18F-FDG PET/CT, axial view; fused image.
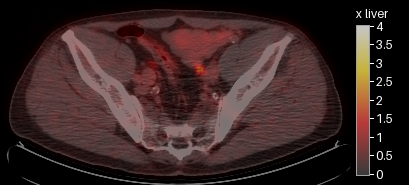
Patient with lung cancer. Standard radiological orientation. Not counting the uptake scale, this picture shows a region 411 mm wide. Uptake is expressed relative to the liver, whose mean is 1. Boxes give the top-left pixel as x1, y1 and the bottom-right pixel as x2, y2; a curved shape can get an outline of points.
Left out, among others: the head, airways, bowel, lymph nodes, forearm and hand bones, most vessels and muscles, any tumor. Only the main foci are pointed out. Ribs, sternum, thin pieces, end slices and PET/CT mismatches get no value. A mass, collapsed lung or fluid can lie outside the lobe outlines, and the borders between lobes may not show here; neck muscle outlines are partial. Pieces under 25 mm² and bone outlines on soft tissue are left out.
Pelvis.
| Structure | Location | Uptake |
|---|---|---|
| left iliac artery | x1=228 y1=35 x2=237 y2=43 | - |
| right iliac artery | x1=133 y1=75 x2=140 y2=81 | - |
| left iliac vein | x1=204 y1=63 x2=218 y2=82 | - |
| right iliac vein | x1=142 y1=69 x2=154 y2=85 | - |
| left deep back muscles | x1=191 y1=153 x2=201 y2=160 | - |
| right deep back muscles | x1=155 y1=151 x2=174 y2=162 | - |
| left gluteus maximus | x1=213 y1=114 x2=317 y2=162 | mean uptake 0.3 times the liver's |
| right gluteus maximus | x1=37 y1=116 x2=143 y2=162 | mean uptake 0.3 times the liver's |
| left gluteus medius | x1=247 y1=54 x2=322 y2=121 | mean uptake 0.3 times the liver's |
| right gluteus medius | x1=29 y1=58 x2=112 y2=124 | mean uptake 0.3 times the liver's |
| left gluteus minimus | outline 292,46 298,48 302,55 287,81 273,94 262,99 257,98 277,74 285,52 | mean uptake 0.3 times the liver's |
| right gluteus minimus | outline 60,47 67,52 81,77 102,98 102,106 83,97 69,83 55,54 | mean uptake 0.4 times the liver's |
| left iliopsoas | x1=219 y1=28 x2=281 y2=77 | mean uptake 0.2 times the liver's |
| right iliopsoas | x1=79 y1=30 x2=133 y2=80 | mean uptake 0.4 times the liver's |
| left ilium | outline 288,34 291,39 285,45 270,81 236,115 219,140 222,103 234,84 259,61 271,45 | mean uptake 0.3 times the liver's |
| right ilium | outline 68,30 131,99 140,121 136,140 120,123 105,99 82,78 67,43 62,39 62,35 | mean uptake 0.4 times the liver's |
| sacrum | outline 134,100 141,106 143,114 158,125 154,137 160,142 167,139 163,127 168,126 187,125 193,127 191,136 194,139 204,137 208,132 207,124 217,115 220,104 217,140 206,153 192,149 181,159 167,149 148,148 140,140 141,118 | mean uptake 0.3 times the liver's |